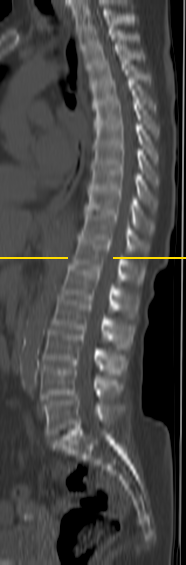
Sagittal CT along the spine; the yellow line, broken over the vertebra, marks the level of the next picture.
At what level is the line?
Level: T12.
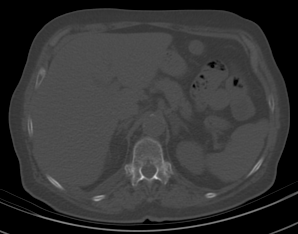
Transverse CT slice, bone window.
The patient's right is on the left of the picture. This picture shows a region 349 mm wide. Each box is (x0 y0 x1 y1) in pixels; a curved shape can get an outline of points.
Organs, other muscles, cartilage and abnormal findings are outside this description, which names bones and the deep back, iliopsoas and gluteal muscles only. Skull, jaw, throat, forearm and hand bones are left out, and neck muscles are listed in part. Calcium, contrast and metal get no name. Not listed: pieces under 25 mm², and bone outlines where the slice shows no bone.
Anatomy:
- T12 vertebra: (131 138 168 187)
- Left 9th rib: (269 95 273 110)
- Left 10th rib: (248 157 263 176)
- Left 11th rib: (205 193 216 197)
- Left 12th rib: (166 163 173 173)
- Right 8th rib: (36 71 44 87)
- Right 9th rib: (28 118 32 135)
- Right 10th rib: (47 175 61 189)
- Right 11th rib: (92 195 104 200)
- Right 12th rib: (125 167 128 175)
- Left deep back muscles: (155 185 200 206)
- Right deep back muscles: (101 187 146 210)